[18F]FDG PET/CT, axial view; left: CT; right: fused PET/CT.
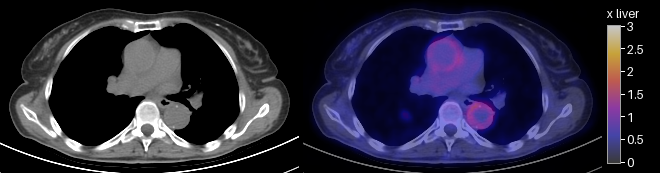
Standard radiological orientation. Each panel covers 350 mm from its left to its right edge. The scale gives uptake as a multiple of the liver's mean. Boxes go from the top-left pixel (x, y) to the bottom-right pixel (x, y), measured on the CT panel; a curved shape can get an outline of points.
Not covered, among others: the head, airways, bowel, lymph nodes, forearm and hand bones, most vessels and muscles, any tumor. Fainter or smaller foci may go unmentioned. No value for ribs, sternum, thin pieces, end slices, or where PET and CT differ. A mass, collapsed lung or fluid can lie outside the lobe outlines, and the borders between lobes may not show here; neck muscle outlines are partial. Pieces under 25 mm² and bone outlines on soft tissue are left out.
The slice passes through the chest.
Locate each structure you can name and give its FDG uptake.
[{"structure": "left lower lobe", "location": "(175, 99) to (238, 143)", "uptake": "mean uptake 0.2 times the liver's"}, {"structure": "right lower lobe", "location": "(50, 96) to (142, 145)", "uptake": "mean uptake 0.3 times the liver's"}, {"structure": "left upper lobe", "location": "(152, 24) to (238, 100)", "uptake": "mean uptake 0.2 times the liver's"}, {"structure": "right upper lobe", "location": "(51, 26) to (147, 98)", "uptake": "mean uptake 0.2 times the liver's"}, {"structure": "aorta", "location": "(124, 40) to (154, 70) and (164, 105) to (190, 129)", "uptake": "mean uptake 0.8 times the liver's"}, {"structure": "pulmonary artery", "location": "(114, 50) to (178, 93) and (193, 98) to (200, 107)", "uptake": "mean uptake 0.8 times the liver's"}, {"structure": "left deep back muscles", "location": "(150, 141) to (178, 155)", "uptake": "mean uptake 0.4 times the liver's"}, {"structure": "right deep back muscles", "location": "(117, 140) to (142, 154)", "uptake": "mean uptake 0.3 times the liver's"}, {"structure": "left scapula", "location": "(231, 104) to (268, 138)"}, {"structure": "right scapula", "location": "(22, 105) to (56, 137)"}, {"structure": "sternum", "location": "(134, 21) to (159, 30)"}, {"structure": "vertebrae (parts of two levels)", "location": "outline (143, 102) (155, 105) (158, 111) (157, 128) (164, 136) (152, 136) (155, 128) (150, 123) (144, 123) (139, 128) (141, 135) (136, 134) (122, 142) (137, 127) (136, 110) and (142, 139) to (150, 149)"}, {"structure": "right ribs", "location": "(64, 35) to (84, 57) and (46, 81) to (51, 99) and (51, 117) to (61, 134) and outline (133, 120) (134, 126) (120, 140) (110, 146) (99, 148) (101, 144) (124, 130) and (68, 140) to (81, 151)"}, {"structure": "left ribs", "location": "(218, 45) to (236, 72) and (239, 95) to (244, 111) and (160, 122) to (187, 146) and (224, 126) to (234, 138) and (204, 141) to (217, 151)"}]